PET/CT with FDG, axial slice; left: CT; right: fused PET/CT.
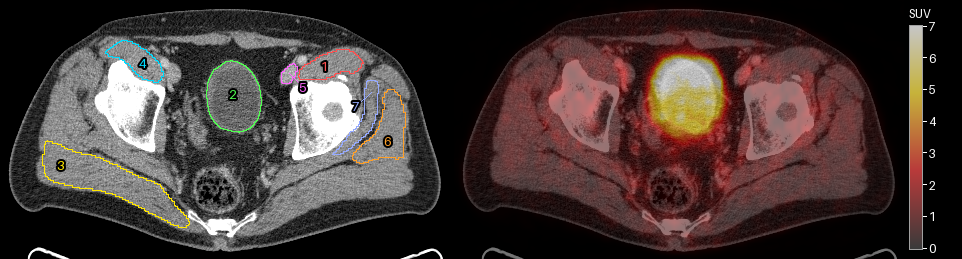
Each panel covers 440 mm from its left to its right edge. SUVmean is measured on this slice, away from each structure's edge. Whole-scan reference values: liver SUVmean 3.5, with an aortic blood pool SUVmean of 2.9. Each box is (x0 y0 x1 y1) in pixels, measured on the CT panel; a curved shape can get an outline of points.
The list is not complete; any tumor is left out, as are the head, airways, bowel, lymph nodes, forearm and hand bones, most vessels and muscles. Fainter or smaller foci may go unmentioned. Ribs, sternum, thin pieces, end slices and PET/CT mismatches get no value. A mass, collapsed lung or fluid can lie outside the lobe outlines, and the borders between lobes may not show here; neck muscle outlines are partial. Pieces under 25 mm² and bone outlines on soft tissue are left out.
Pelvis.
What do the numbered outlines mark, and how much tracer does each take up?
1: left iliopsoas muscle, mean SUV 0.8
2: bladder, peak above the display maximum of SUV 7
3: right gluteus maximus, mean SUV 0.6
4: right iliopsoas muscle, mean SUV 0.9
5: left external iliac or femoral vein
6: left gluteus medius, mean SUV 0.9
7: left gluteus minimus, mean SUV 1.3
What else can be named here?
Left external iliac or femoral artery: (298 55 306 63)
Right external iliac artery: (161 57 168 67)
Right external iliac or femoral vein: (165 63 180 83)
Left gluteus maximus: (258 158 408 228); mean SUV 0.6
Right gluteus medius: (45 68 92 150); mean SUV 0.9
Right gluteus minimus: outline 90,61 94,61 98,69 95,105 117,139 98,130 85,114 81,81; mean SUV 1.0
Left iliac bone and acetabulum: (290 75 358 159); mean SUV 0.9
Right iliac bone and acetabulum: (96 60 164 151); mean SUV 1.1
Sacrum: outline 189,211 194,212 204,223 212,218 229,218 238,223 252,212 255,217 229,236 228,230 209,233 200,222 189,217; mean SUV 0.7